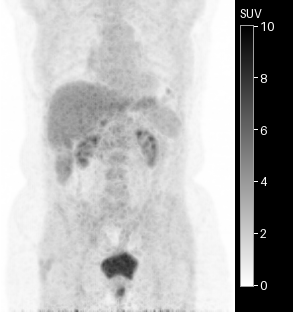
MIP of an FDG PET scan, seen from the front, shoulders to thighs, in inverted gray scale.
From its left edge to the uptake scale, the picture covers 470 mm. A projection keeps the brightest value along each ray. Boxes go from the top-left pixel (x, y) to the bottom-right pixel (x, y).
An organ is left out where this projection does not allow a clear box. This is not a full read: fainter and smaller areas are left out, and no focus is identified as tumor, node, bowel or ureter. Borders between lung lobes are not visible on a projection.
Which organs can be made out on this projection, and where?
Liver, (45, 81) to (138, 153), projected value about SUV 3.8. The spleen is at (136, 95) to (182, 143), projected value about SUV 2.4. Left kidney (130, 122) to (162, 170): peak SUV 6.5 in this picture. Right kidney (66, 133) to (104, 173): peak SUV 6.9 in this picture. Urinary bladder, (99, 251) to (139, 281), peak SUV 8.3 in this picture.
Further increased uptake at (116, 287) to (125, 296) (peak SUV 6.6 in this picture) lies outside the named organs, though on this projection it may overlap them.